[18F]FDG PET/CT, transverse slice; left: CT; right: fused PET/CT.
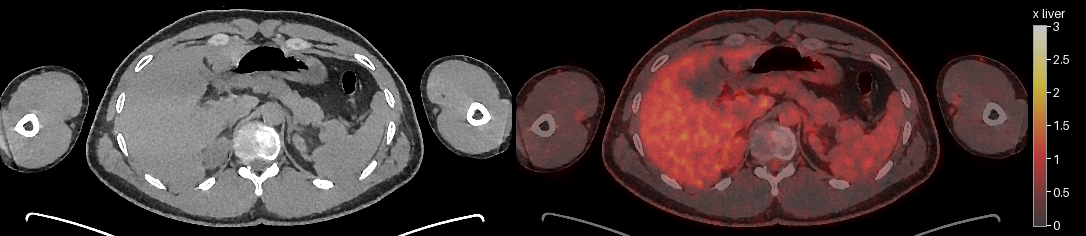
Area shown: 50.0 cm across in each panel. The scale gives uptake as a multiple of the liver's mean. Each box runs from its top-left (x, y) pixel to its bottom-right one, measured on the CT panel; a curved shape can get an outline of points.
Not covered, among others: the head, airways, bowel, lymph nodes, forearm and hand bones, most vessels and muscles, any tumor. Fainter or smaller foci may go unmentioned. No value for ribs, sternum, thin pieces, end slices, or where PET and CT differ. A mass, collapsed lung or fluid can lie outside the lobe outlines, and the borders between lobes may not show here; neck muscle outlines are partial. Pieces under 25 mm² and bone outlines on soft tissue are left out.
Abdomen.
Outlined structures:
Left adrenal gland: (288, 117) to (297, 132)
Right adrenal gland: (224, 122) to (234, 127)
Left kidney: (293, 134) to (309, 159)
Right kidney: (202, 136) to (229, 167)
Liver: (123, 44) to (255, 184); mean uptake on this slice 1.0 times the whole liver's mean
Pancreas: outline (264, 74) (284, 82) (304, 99) (317, 102) (323, 111) (323, 121) (320, 124) (301, 123) (280, 96) (245, 86) and (328, 122) to (346, 133); mean uptake 0.7 times the liver's
Spleen: (313, 94) to (384, 178); mean uptake 0.8 times the liver's
Stomach: (215, 44) to (326, 84); mean uptake 0.3 times the liver's
Aorta: (261, 102) to (283, 124); mean uptake 0.8 times the liver's
Inferior vena cava: (226, 102) to (252, 123); mean uptake 0.8 times the liver's
Portal and splenic vein: (210, 97) to (234, 109)
Left deep back muscles: (266, 174) to (331, 211); mean uptake 0.2 times the liver's
Right deep back muscles: (189, 175) to (253, 211); mean uptake 0.2 times the liver's
Left humerus: (467, 102) to (490, 126); mean uptake 0.1 times the liver's
Right humerus: (15, 113) to (39, 136); mean uptake 0.1 times the liver's
Vertebrae (parts of two levels): (244, 124) to (280, 159) and (267, 163) to (278, 172) and (239, 167) to (249, 172) and (239, 173) to (277, 193)
Right ribs: (135, 55) to (151, 70) and (117, 92) to (125, 111) and (117, 134) to (126, 154) and (144, 174) to (163, 188) and (198, 178) to (215, 189)
Left ribs: (354, 54) to (374, 68) and (385, 89) to (393, 105) and (388, 122) to (394, 144) and (360, 160) to (376, 179) and (313, 180) to (333, 188)